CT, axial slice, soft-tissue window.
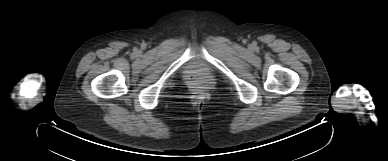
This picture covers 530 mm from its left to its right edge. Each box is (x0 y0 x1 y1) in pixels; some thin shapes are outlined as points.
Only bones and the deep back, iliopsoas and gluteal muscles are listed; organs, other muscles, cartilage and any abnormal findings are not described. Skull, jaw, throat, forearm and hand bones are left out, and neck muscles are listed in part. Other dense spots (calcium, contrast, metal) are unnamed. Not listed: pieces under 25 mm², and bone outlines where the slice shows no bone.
Pelvic level.
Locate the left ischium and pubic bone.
Outline 202,48 219,60 237,78 256,88 256,98 253,102 245,103 240,99 233,82 200,55.
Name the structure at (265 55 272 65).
Left iliopsoas.
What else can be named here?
Right iliopsoas: (115 58 128 70)
Right ischium and pubic bone: outline 187,49 190,50 192,56 163,81 155,106 149,109 143,107 139,101 141,91 156,83
Left gluteus maximus: (232 98 300 132)
Left femur: (264 64 299 94)
Right femur: (90 69 126 98)
Right gluteus maximus: (103 104 167 136)